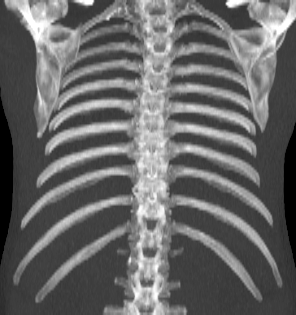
Thick-slab coronal CT projection of the posterior ribs.
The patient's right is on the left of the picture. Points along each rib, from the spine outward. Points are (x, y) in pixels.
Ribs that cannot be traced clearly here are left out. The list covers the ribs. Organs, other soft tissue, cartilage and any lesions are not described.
Right 1st rib: (124, 4)
Right 2nd rib: (126, 15) (87, 26)
Right 3rd rib: (129, 27) (109, 30) (88, 36)
Right 4th rib: (130, 46) (109, 48) (88, 52)
Right 5th rib: (128, 64) (107, 66) (85, 70)
Right 6th rib: (125, 83) (104, 85) (83, 88)
Right 7th rib: (123, 103) (102, 104) (80, 108)
Right 8th rib: (121, 125) (100, 128) (79, 132)
Right 9th rib: (121, 148) (101, 151) (80, 159)
Right 10th rib: (122, 171) (101, 174) (80, 182)
Right 11th rib: (122, 199) (101, 205) (80, 214)
Right 12th rib: (121, 230) (99, 243) (78, 257)
Left 1st rib: (182, 3)
Left 2nd rib: (184, 12) (229, 27)
Left 3rd rib: (187, 28) (209, 29)
Left 4th rib: (188, 49) (209, 49) (229, 55)
Left 5th rib: (186, 70) (206, 69) (226, 74)
Left 6th rib: (183, 88) (203, 89) (223, 94)
Left 7th rib: (181, 105) (201, 109) (222, 114)
Left 8th rib: (179, 127) (200, 130) (221, 137)
Left 9th rib: (180, 148) (201, 151) (222, 159)
Left 10th rib: (180, 170) (201, 175) (222, 184)
Left 11th rib: (180, 199) (201, 204) (222, 213)
Left 12th rib: (180, 227) (200, 236) (220, 248)